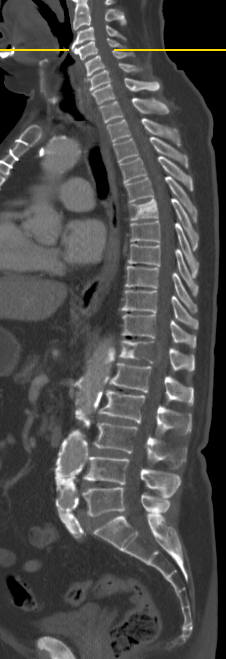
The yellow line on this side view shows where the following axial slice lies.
The line crosses the C4 vertebral body.
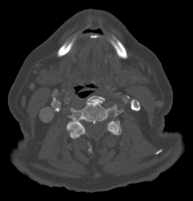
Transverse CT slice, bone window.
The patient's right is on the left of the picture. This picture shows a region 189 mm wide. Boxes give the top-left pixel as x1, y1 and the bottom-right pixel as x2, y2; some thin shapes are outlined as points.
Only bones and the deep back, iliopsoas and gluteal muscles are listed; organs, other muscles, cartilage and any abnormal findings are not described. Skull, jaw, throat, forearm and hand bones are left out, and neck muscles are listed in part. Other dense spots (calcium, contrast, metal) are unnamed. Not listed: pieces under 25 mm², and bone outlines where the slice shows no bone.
The C4 vertebra is at outline 91,97 104,98 101,105 105,109 115,104 122,111 116,116 113,109 108,111 105,119 95,123 76,116 84,132 74,136 71,127 77,126 68,117 76,114 71,109 81,110 and x1=108 y1=124 x2=119 y2=134. The part of C5 is at x1=109 y1=120 x2=121 y2=132 and x1=66 y1=123 x2=73 y2=129.